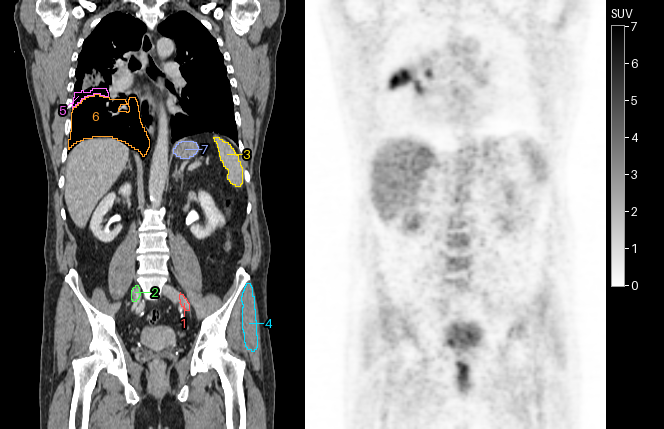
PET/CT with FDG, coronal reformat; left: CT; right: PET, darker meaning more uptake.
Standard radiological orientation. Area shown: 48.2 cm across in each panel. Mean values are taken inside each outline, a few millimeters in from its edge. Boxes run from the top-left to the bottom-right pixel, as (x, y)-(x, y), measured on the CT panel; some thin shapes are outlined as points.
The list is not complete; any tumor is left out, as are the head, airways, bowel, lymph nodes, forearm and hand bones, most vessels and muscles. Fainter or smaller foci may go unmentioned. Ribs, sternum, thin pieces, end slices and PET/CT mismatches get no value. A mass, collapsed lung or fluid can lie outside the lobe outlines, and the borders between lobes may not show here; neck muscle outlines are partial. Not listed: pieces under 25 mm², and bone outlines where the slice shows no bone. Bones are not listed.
The plane lies in the middle of the trunk.
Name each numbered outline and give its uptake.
1: left iliac vein, SUVmean 1.3
2: right iliac vein
3: spleen, SUVmean 1.9
4: left gluteus medius, SUVmean 1.1
5: right middle lobe
6: right lower lobe, SUVmean 0.4
7: stomach, SUVmean 1.8
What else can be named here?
Left adrenal gland: (172, 165)-(182, 181)
Right adrenal gland: (124, 159)-(131, 169)
Left kidney: (190, 191)-(224, 237)
Right kidney: (89, 193)-(121, 243) and (119, 184)-(130, 196)
Liver: (65, 139)-(128, 228); SUVmean 2.6
Left lower lobe: (171, 82)-(237, 143); SUVmean 0.3
Left upper lobe: (158, 11)-(228, 87); SUVmean 0.4
Right upper lobe: (74, 13)-(144, 91) and (100, 84)-(106, 87); SUVmean 0.4
Aorta: (148, 109)-(167, 207) and (157, 37)-(172, 57); SUVmean 1.9
Portal and splenic vein: (188, 161)-(199, 169)
Pulmonary artery: (114, 69)-(132, 91) and (164, 64)-(185, 85); SUVmean 1.4 away from the focus
Right gluteus medius: (53, 285)-(73, 361); SUVmean 0.9
Left gluteus minimus: (227, 300)-(242, 353); SUVmean 1.4
Right gluteus minimus: (72, 296)-(90, 353); SUVmean 1.8
Left iliopsoas: outline (170, 234) (180, 236) (191, 249) (198, 268) (202, 296) (207, 296) (208, 294) (222, 296) (232, 281) (235, 281) (233, 293) (229, 299) (208, 316) (198, 316) (194, 305) (190, 302) (173, 274) (169, 243); SUVmean 0.8
Right iliopsoas: outline (131, 225) (135, 234) (135, 263) (130, 282) (124, 293) (118, 298) (114, 314) (110, 316) (87, 301) (84, 294) (87, 298) (90, 298) (95, 290) (100, 290) (108, 298) (112, 297) (109, 284) (112, 259); SUVmean 0.8
Focal uptake in the right lung field, in or next to the right upper lobe, at (84, 69)-(106, 89): peak above SUV 7, the top of the scale. A focus of increased uptake lies in the pulmonary artery, at (121, 71)-(125, 76); peak SUV 4.9 in this picture. A focus of increased uptake lies in the chest, right of the midline, next to the pulmonary artery, at (109, 81)-(116, 93); peak SUV 4.9 in this picture.
Further areas of uptake in the abdomen or pelvis: (152, 362)-(161, 383), (160, 332)-(171, 342), (143, 339)-(149, 346) and (151, 335)-(161, 344); brightest of these: peak SUV 5.8 in this picture.